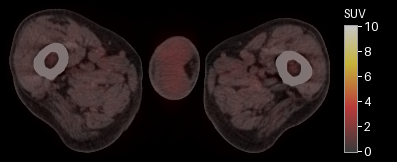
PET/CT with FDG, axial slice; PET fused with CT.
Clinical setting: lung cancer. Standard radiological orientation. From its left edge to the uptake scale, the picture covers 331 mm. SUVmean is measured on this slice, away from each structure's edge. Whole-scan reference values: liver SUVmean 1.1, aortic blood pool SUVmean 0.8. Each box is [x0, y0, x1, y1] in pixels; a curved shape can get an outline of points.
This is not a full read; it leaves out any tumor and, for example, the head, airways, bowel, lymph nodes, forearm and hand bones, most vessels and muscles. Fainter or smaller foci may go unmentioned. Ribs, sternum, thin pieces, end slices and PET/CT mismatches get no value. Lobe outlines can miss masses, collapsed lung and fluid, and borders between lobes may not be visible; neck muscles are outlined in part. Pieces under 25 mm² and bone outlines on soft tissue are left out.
Upper thighs.
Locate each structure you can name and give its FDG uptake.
Left gluteus maximus [269, 101, 293, 124]: SUVmean 0.4. Right gluteus maximus at [55, 104, 66, 118]. The left femur is at [276, 50, 311, 85], SUVmean 0.5. The right femur is at [33, 43, 68, 79], SUVmean 0.5.